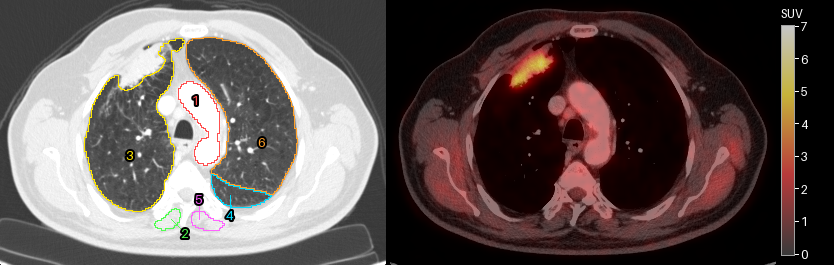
PET/CT with FDG, transverse slice (lung window); left: CT; right: fused PET/CT.
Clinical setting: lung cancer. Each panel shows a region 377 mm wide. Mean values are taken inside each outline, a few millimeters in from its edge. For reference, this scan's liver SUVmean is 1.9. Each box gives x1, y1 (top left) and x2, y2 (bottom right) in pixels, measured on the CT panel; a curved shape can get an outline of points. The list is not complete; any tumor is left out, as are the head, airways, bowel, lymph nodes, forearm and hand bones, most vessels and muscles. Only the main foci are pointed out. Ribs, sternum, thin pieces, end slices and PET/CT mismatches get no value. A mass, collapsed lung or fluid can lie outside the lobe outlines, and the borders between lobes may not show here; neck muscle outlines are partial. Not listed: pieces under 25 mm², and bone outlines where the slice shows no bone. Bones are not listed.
Thoracic level.
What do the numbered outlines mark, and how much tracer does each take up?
1: aorta, SUVmean about 1.6, below the liver
2: right deep back muscles, SUVmean about 0.6
3: right upper lobe, SUVmean about 0.4, well below the liver
4: left lower lobe, SUVmean about 0.3, well below the liver
5: left deep back muscles, SUVmean about 0.7
6: left upper lobe, SUVmean about 0.3, well below the liver
A focus of increased uptake lies in the right lung field, in or next to the right upper lobe, at x1=120 y1=52 x2=162 y2=88; peak SUV 5.4 in this picture.